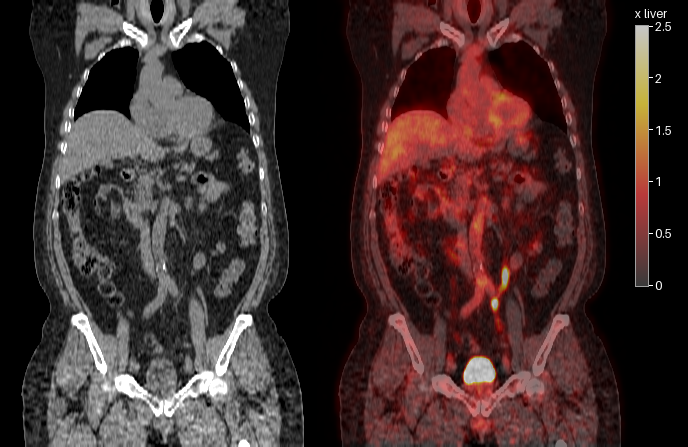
PET/CT with FDG, coronal reformat; CT on the left, PET fused with CT on the right.
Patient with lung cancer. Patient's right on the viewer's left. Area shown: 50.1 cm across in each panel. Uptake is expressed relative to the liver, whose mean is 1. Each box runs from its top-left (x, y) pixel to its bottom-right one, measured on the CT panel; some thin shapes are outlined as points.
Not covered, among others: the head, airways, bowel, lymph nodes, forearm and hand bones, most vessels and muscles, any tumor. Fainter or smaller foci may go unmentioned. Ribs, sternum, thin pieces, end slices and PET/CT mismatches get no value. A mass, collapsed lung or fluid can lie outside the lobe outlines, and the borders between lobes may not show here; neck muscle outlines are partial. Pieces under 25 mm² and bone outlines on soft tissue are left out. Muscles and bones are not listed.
The plane lies in the middle of the trunk.
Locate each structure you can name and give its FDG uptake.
Anatomy and uptake:
- Urinary bladder: (147, 359) to (176, 393); peak above 2.5 times the liver's mean, the top of the scale
- Gallbladder: (101, 159) to (112, 168)
- Liver: (60, 109) to (166, 180) and (174, 147) to (183, 149); mean uptake on this slice 0.9 times the whole liver's mean
- Left lower lobe: (221, 97) to (249, 130); mean uptake 0.1 times the liver's
- Right lower lobe: (74, 113) to (80, 118)
- Right middle lobe: (75, 88) to (131, 118); mean uptake 0.3 times the liver's
- Left upper lobe: (174, 41) to (240, 112); mean uptake 0.2 times the liver's
- Right upper lobe: (84, 47) to (137, 90); mean uptake 0.2 times the liver's
- Pancreas: (132, 175) to (151, 208) and (181, 163) to (194, 174) and (148, 172) to (154, 177); mean uptake 0.6 times the liver's
- Stomach: (191, 138) to (211, 155); mean uptake 0.5 times the liver's
- Left thyroid lobe: (159, 0) to (172, 24)
- Right thyroid lobe: (141, 0) to (154, 27)
- Myocardium: outline (177, 97) (204, 97) (205, 100) (209, 100) (213, 109) (212, 124) (206, 133) (201, 134) (201, 137) (193, 137) (192, 140) (178, 140) (177, 137) (174, 137) (166, 116) (172, 116) (179, 130) (184, 131) (185, 134) (193, 134) (194, 131) (199, 131) (207, 118) (206, 106) (199, 102) (198, 99) (188, 99) (187, 102) (181, 102) (179, 105) (176, 102); mean uptake 0.8 times the liver's
- Right atrium: (129, 91) to (164, 137); mean uptake 0.8 times the liver's
- Left ventricle: (168, 100) to (206, 133); mean uptake 0.9 times the liver's
- Right ventricle: (163, 116) to (170, 137)
- Aorta: (140, 59) to (170, 105) and (152, 197) to (169, 280); mean uptake 0.8 times the liver's
- Left common iliac artery: (167, 281) to (177, 296)
- Left external iliac artery: (186, 356) to (190, 362)
- Right iliac artery: outline (159, 284) (166, 284) (164, 299) (154, 309) (154, 312) (151, 312) (145, 318) (144, 309) (158, 296)
- Right external iliac artery: (130, 356) to (134, 362)
- Left external iliac vein: (184, 359) to (193, 374)
- Right external iliac vein: (129, 363) to (138, 371)
- Inferior vena cava: (139, 219) to (154, 283)
- Portal and splenic vein: (143, 175) to (152, 183) and (177, 175) to (184, 180) and (130, 156) to (133, 158)
- Pulmonary artery: (163, 78) to (180, 93); mean uptake 0.9 times the liver's
Increased uptake in or close to the urinary bladder lies at (147, 356) to (177, 383); peak above 2.5 times the liver's mean, the top of the scale.
Further areas of uptake in the abdomen or pelvis: (185, 269) to (190, 283) and (175, 300) to (180, 308); highest among them: peak above 2.5 times the liver's mean, the top of the scale.